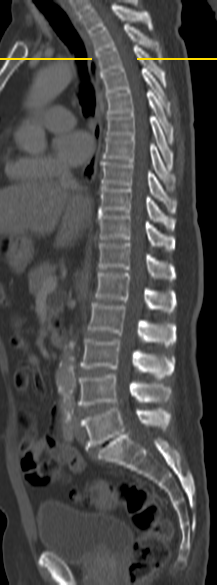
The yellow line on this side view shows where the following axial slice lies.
The line runs through the body of T4.
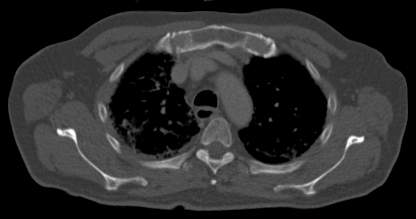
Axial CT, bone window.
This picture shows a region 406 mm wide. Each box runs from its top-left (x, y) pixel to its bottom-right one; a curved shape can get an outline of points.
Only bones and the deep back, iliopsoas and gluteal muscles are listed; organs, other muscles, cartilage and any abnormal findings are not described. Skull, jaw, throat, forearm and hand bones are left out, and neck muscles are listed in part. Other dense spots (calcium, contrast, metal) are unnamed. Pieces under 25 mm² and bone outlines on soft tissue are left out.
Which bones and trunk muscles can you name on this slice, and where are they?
| Structure | Location |
|---|---|
| T4 vertebra | (202, 118) to (231, 146) and (197, 152) to (233, 172) |
| part of T5 | (240, 165) to (247, 171) |
| left 1st rib | (254, 33) to (276, 57) |
| left 2nd rib | (306, 61) to (319, 80) |
| left 3rd rib | (328, 95) to (336, 114) |
| left 4th rib | (320, 124) to (331, 144) |
| left 5th rib | (249, 162) to (301, 172) |
| right 1st rib | (155, 33) to (173, 52) |
| right 2nd rib | (109, 64) to (124, 81) |
| right 3rd rib | (98, 104) to (107, 121) |
| right 4th rib | (106, 135) to (121, 152) |
| right 5th rib | (145, 152) to (190, 168) |
| sternum | (189, 25) to (245, 48) |
| left scapula | outline (351, 135) (362, 136) (363, 141) (347, 149) (343, 159) (315, 184) (313, 193) (307, 194) (293, 187) (275, 189) (279, 184) (306, 183) (324, 173) (341, 158) |
| right scapula | outline (58, 128) (72, 128) (81, 152) (105, 173) (122, 178) (140, 176) (146, 183) (133, 180) (115, 189) (106, 188) (103, 177) (80, 155) (70, 138) (58, 135) |
| left deep back muscles | (219, 165) to (248, 186) |
| right deep back muscles | (177, 162) to (208, 183) |